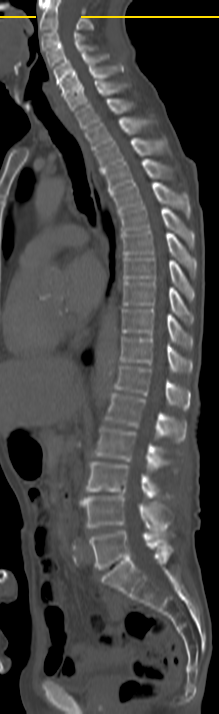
Sagittal CT along the spine; the yellow line, broken over the vertebra, marks the level of the next picture.
The line crosses the C2 vertebral body.
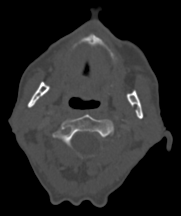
Axial CT, bone window.
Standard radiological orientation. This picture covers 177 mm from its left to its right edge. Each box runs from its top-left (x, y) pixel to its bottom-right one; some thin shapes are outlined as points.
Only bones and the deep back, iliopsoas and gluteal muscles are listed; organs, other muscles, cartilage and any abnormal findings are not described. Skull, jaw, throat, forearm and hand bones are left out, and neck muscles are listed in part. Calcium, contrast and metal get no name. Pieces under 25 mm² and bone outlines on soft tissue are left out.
| Structure | Location |
|---|---|
| C2 vertebra | (53, 115) to (112, 143) |